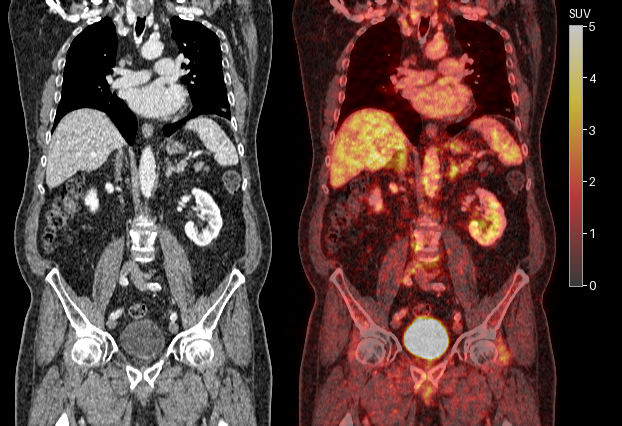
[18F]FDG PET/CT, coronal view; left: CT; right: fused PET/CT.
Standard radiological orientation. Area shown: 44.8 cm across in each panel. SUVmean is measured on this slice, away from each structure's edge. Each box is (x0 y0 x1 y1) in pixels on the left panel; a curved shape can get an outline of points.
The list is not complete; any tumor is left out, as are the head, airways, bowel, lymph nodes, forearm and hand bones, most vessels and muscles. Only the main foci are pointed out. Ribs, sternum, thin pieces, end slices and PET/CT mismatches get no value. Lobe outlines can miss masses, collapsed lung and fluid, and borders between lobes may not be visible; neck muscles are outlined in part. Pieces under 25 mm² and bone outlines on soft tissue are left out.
The plane lies in the middle of the trunk.
The left adrenal gland is at (164 161 178 177). The urinary bladder is at (120 321 163 357), peak over SUV 5, where the scale ends. The left kidney is at (185 188 221 245), SUVmean about 2.8, similar to the liver. The right kidney is at (85 190 97 209). Liver, (45 109 124 189), SUVmean about 3.0. Left lower lobe, outline 211,99 227,101 229,119 217,113 201,113 196,117 183,121 180,127 170,134 164,134 164,126 182,122 191,112 193,103 210,101, SUVmean about 0.5, well below the liver. Right lower lobe outline 61,92 85,92 86,94 95,94 103,98 121,99 135,118 135,134 133,135 132,144 124,138 109,113 101,112 96,108 79,106 74,110 70,110 61,116 52,130 57,107 61,100: SUVmean about 0.6, well below the liver. Right middle lobe (62 81 115 97): SUVmean about 0.7, well below the liver. Left upper lobe (171 17 227 102): SUVmean about 0.5, well below the liver. Right upper lobe (62 17 116 83): SUVmean about 0.5, well below the liver. Pancreas: (178 165 182 170). Spleen, (185 118 237 164), SUVmean about 2.4, below the liver. The stomach is at (166 141 184 153), SUVmean about 2.5, below the liver. Left thyroid lobe: (147 11 152 25). Right thyroid lobe at (126 2 134 23). The left atrium is at (129 83 181 117), SUVmean about 2.2, below the liver. The aorta is at (138 146 154 198) and (141 41 162 59), SUVmean about 2.4, below the liver. Left iliac artery: (147 283 159 290) and (171 312 176 320). Right iliac artery at (109 310 121 318) and (119 276 127 284). Left common iliac vein (131 266 145 290): SUVmean about 1.3, below the liver. Left external iliac vein, (169 321 178 333), SUVmean about 1.6, below the liver. Right common iliac vein (120 263 132 275): SUVmean about 2.1, below the liver. Right iliac vein: (106 319 116 327). The inferior vena cava is at (115 161 121 177) and (128 261 135 265) and (119 146 121 153). Portal and splenic vein at (193 150 200 157) and (91 152 94 155). Pulmonary artery (114 69 149 87) and (154 58 172 76): SUVmean about 2.0, below the liver. Left gluteus medius, (232 285 247 344), SUVmean about 0.9. Right gluteus medius, (37 287 53 350), SUVmean about 0.9. The left gluteus minimus is at (219 300 233 348), SUVmean about 0.8. Right gluteus minimus (53 293 66 341): SUVmean about 0.7. Left iliopsoas, outline 164,231 168,231 182,248 189,268 194,300 202,295 208,295 222,278 227,278 222,294 198,317 193,326 183,326 180,308 172,296 171,287 166,277 161,241 161,235 and (206 370 218 393) and (218 360 222 365), SUVmean about 0.8. The right iliopsoas is at outline 114,240 121,240 121,260 116,270 114,286 102,312 102,326 96,327 91,324 87,315 70,299 64,288 64,283 77,295 91,298 101,255 and (67 372 79 391), SUVmean about 0.9. Left ilium and acetabulum outline 234,268 239,270 244,280 226,300 222,311 218,315 217,322 211,330 211,337 209,339 206,337 195,339 190,343 187,352 184,352 180,359 166,356 167,349 175,336 179,332 196,325 204,313 223,294: SUVmean about 1.0. Left pubic bone, (144 360 162 387), SUVmean about 1.8. Right ilium and acetabulum, outline 51,268 56,268 59,280 67,296 85,315 88,322 111,336 115,343 116,352 107,361 103,361 103,351 100,352 96,344 84,341 76,335 76,330 70,324 70,319 54,287 45,279, SUVmean about 1.0. The right pubic bone is at (126 366 141 389), SUVmean about 1.6. Left clavicle: (177 0 184 3). Right clavicle at (91 0 100 5). Left femur, (185 340 212 365) and (218 420 226 425), SUVmean about 0.7. Right femur, (71 338 100 365) and (55 413 68 425), SUVmean about 0.7. The vertebrae (parts of three levels) are at (137 216 151 224) and (130 231 155 250) and (137 257 150 262). The right ribs are at (87 17 100 23) and (73 28 81 35) and (60 43 70 52) and (58 58 64 67) and (56 77 61 85) and (54 92 60 102) and (50 109 55 121) and (46 131 49 142) and (42 156 45 164) and (39 184 43 192). Left ribs at (179 15 193 20) and (202 21 210 27) and (216 30 224 38) and (220 43 227 52) and (222 58 228 67) and (224 73 229 83) and (228 92 233 106) and (232 118 236 130) and (238 143 243 155) and (242 178 245 189).